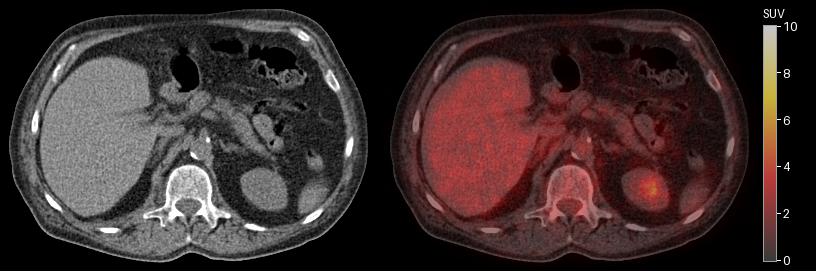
PET/CT with FDG, axial view; left: CT; right: fused PET/CT.
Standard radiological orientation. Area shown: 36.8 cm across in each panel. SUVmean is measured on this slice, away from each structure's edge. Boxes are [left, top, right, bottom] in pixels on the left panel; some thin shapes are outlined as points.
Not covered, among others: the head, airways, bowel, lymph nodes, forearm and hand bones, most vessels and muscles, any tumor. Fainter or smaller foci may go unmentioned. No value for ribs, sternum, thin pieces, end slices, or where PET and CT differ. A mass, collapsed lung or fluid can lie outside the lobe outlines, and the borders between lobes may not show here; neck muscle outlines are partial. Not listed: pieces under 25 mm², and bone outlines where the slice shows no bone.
Abdomen.
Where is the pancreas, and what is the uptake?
Outline 219,99 226,99 234,112 246,116 253,135 264,147 264,154 240,140 231,122 213,106 and [188, 90, 210, 112]; mean SUV 1.5, below the liver.
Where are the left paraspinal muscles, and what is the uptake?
At [194, 221, 269, 251]; mean SUV 0.6.
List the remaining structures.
Right ribs: [33, 110, 38, 131] and [45, 193, 59, 209] and [100, 229, 116, 232]
Spleen: [299, 185, 324, 212]; mean SUV 1.4, below the liver
Left kidney: [240, 167, 287, 209]; mean SUV 2.6, similar to the liver
Left ribs: [325, 70, 338, 89] and [347, 136, 352, 154] and [304, 209, 321, 223] and [245, 224, 266, 229]
Liver: [40, 56, 161, 215]; mean SUV 2.4
Right adrenal: [153, 138, 167, 154]
Stomach with its contents: [165, 59, 201, 98]; mean SUV 0.6, well below the liver
IVC: [159, 125, 184, 137]
Portal or splenic vein: [131, 113, 149, 123] and [202, 110, 215, 118]
Left adrenal: [220, 142, 244, 152]
Right paraspinal muscles: [117, 222, 182, 251]; mean SUV 0.7
Aorta: [190, 138, 210, 158]; mean SUV 2.2, similar to the liver
Vertebra: outline 182,165 195,165 206,173 210,203 229,213 229,217 217,218 213,228 204,215 196,214 202,208 202,202 193,197 176,200 173,206 182,215 174,215 164,226 158,217 143,217 167,203 170,175; mean SUV 2.1
On PET there is increased uptake at [264, 181, 275, 195], in or next to the left kidney (SUV up to 4.9 here).